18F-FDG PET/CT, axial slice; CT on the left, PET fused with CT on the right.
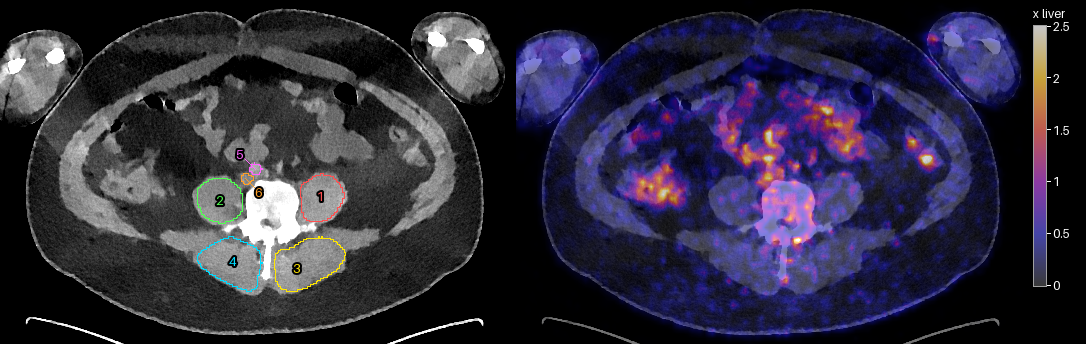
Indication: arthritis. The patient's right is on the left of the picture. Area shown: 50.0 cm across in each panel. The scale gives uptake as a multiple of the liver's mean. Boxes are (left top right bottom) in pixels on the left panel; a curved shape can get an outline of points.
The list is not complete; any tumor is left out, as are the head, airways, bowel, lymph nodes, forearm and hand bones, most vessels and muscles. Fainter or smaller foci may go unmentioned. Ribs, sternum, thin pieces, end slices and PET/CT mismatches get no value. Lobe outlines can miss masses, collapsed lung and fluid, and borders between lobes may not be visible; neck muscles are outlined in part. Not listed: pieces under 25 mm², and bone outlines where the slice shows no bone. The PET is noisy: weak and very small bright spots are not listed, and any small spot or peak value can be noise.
Abdomen.
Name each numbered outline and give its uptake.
1: left psoas, mean uptake 0.4 times the liver's
2: right psoas, mean uptake 0.4 times the liver's
3: left deep back muscles, mean uptake 0.3 times the liver's
4: right deep back muscles, mean uptake 0.3 times the liver's
5: right common iliac artery
6: right common iliac vein
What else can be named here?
Left common iliac artery: (274 162 282 172)
Left common iliac vein: (258 172 268 178)
Vertebra: outline 259,183 280,183 289,187 297,200 294,217 298,225 314,227 287,242 281,234 275,237 269,252 268,279 262,275 265,244 261,233 256,232 252,240 238,228 222,229 245,219 247,195; mean uptake 0.8 times the liver's
Further areas of uptake in the abdomen or pelvis: (249 131 255 143), (143 189 152 198) and (305 108 315 114); brightest of these: peak over 2.5 x liver, where the scale ends.